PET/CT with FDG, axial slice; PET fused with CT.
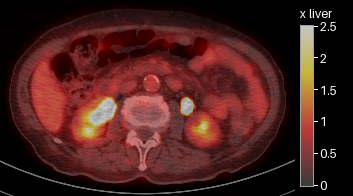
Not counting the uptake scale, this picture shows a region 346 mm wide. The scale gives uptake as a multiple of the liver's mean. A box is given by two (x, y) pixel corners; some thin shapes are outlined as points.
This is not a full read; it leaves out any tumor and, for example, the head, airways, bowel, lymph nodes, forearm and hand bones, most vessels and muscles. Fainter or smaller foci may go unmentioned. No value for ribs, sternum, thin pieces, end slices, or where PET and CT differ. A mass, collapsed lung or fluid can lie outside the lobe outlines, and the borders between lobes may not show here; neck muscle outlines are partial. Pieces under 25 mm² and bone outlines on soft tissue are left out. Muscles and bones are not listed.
Abdominal level.
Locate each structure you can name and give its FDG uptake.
Left kidney, (184, 110)-(220, 147), about 1.1 x liver. Right kidney (72, 100)-(104, 140): about 1.4 x liver. Liver, (31, 60)-(65, 131), here 1.0 times the whole liver's mean. The pancreas is at (131, 66)-(141, 74). Aorta (143, 75)-(159, 90): about 0.8 x liver. IVC at (120, 81)-(136, 93).
On PET there is increased uptake at (181, 98)-(193, 114) and (200, 124)-(205, 129), in or next to the left kidney (brightest of these: peak above the display maximum of 2.5 x liver). On PET there is increased uptake at (85, 127)-(92, 134) and (88, 98)-(115, 125), in or next to the right kidney (brightest of these: peak above the display maximum of 2.5 x liver).